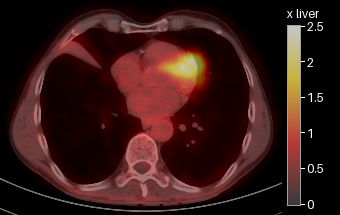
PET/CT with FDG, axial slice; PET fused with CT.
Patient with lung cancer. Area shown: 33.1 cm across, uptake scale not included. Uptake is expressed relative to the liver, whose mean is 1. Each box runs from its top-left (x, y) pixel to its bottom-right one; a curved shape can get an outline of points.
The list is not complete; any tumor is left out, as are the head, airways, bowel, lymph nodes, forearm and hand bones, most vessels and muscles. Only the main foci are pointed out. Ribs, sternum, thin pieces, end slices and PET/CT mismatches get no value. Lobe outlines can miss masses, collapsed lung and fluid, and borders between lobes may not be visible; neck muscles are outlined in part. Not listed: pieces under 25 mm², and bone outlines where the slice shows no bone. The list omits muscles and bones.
Thoracic level.
Lower lobe of the left lung, (161, 96) to (247, 186), about 0.2 x liver. Lower lobe of the right lung, (41, 56) to (140, 183), about 0.2 x liver. Middle lobe of the right lung (77, 29) to (146, 70): about 0.2 x liver. The upper lobe of the left lung is at (156, 29) to (247, 106), about 0.2 x liver. Heart muscle (163, 58) to (197, 95): up to 2.4 x liver. The left atrium is at (127, 87) to (177, 118), about 0.7 x liver. The right atrium is at (110, 54) to (139, 93), about 0.7 x liver. Left ventricle at (157, 71) to (173, 87). The right ventricle is at (144, 42) to (184, 66), about 0.7 x liver. Aorta, (151, 120) to (173, 141) and (145, 73) to (150, 82), about 0.7 x liver.